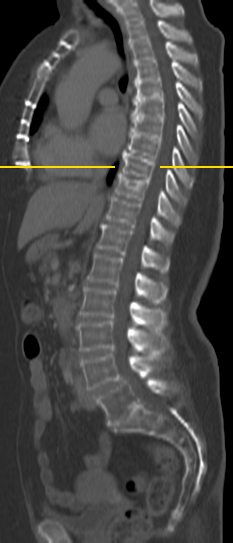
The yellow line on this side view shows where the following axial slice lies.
Level: T9.
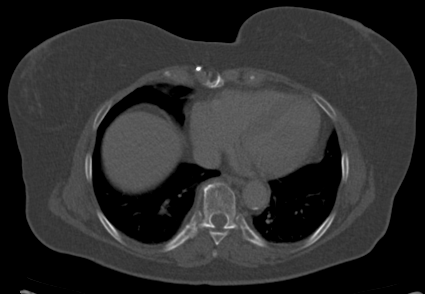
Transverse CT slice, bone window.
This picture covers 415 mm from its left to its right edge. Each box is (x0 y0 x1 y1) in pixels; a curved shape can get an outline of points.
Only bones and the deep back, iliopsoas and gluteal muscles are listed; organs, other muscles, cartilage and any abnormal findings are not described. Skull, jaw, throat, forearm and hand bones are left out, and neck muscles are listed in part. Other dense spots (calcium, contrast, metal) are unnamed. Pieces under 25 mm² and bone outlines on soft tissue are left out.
Labeled structures:
Part of T8: (210 230 227 243)
T9: (199 182 235 228)
Left rib 6: (313 95 335 120)
Left rib 7: (342 153 347 182)
Left rib 8: (299 213 334 248)
Left rib 9: (236 215 265 246)
Right rib 6: (93 102 110 131)
Right rib 7: (85 155 91 181)
Right rib 8: (98 212 126 245)
Right rib 9: outline 199,211 202,216 191,229 189,237 174,248 164,250 164,247 184,229
Left paraspinal muscles: (221 236 263 261)
Right paraspinal muscles: (176 233 212 260)